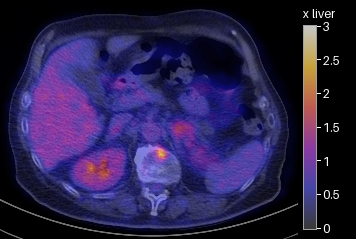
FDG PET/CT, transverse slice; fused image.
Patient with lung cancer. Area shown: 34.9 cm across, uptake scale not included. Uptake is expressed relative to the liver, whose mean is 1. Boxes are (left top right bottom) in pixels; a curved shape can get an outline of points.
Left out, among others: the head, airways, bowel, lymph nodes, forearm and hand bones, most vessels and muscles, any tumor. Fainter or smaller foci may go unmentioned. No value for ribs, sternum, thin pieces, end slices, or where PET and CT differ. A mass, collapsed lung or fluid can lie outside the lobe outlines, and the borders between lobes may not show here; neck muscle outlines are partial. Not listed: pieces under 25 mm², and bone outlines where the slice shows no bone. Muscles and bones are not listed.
Abdomen.
[{"structure": "left adrenal", "location": "(170 125 180 145)"}, {"structure": "right adrenal", "location": "(111 132 119 138)"}, {"structure": "gallbladder", "location": "(77 68 103 94)"}, {"structure": "right kidney", "location": "(71 148 125 189)", "uptake": "about 1.3 x liver"}, {"structure": "liver", "location": "(30 39 103 170) and (107 35 138 53)", "uptake": "here 1.0 times the whole liver's mean"}, {"structure": "pancreas", "location": "(132 84 166 103) and (185 121 212 134)", "uptake": "about 0.6 x liver"}, {"structure": "spleen", "location": "(205 141 262 193)", "uptake": "about 0.7 x liver"}, {"structure": "stomach with its contents", "location": "(123 58 160 86)", "uptake": "about 0.4 x liver"}, {"structure": "aorta", "location": "(141 121 161 139)", "uptake": "about 0.8 x liver"}, {"structure": "IVC", "location": "(109 113 130 131)", "uptake": "about 0.8 x liver"}, {"structure": "portal or splenic vein", "location": "(117 94 143 107)"}]